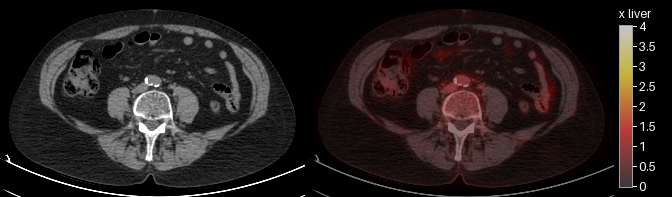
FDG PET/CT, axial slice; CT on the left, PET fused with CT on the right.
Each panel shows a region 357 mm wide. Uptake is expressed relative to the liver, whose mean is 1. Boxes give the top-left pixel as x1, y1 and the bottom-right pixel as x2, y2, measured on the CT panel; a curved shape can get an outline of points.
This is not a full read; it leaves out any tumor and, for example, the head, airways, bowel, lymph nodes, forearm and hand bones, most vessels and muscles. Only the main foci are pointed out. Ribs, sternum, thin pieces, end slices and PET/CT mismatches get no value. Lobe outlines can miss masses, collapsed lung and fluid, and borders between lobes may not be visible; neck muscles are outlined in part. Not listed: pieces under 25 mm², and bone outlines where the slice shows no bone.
The slice passes through the abdomen.
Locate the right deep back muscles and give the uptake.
At x1=99 y1=133 x2=145 y2=167; mean uptake 0.3 times the liver's.
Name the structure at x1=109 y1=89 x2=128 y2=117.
Right psoas, mean uptake 0.3 times the liver's.
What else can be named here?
Inferior vena cava: x1=137 y1=85 x2=145 y2=90
Left deep back muscles: x1=156 y1=135 x2=204 y2=169; mean uptake 0.3 times the liver's
Left common iliac artery: x1=156 y1=80 x2=159 y2=85
Left psoas: x1=174 y1=88 x2=196 y2=122; mean uptake 0.3 times the liver's
Vertebra: x1=133 y1=91 x2=171 y2=120 and x1=169 y1=122 x2=177 y2=131 and outline 141,124 149,131 153,131 164,124 164,131 160,132 153,142 150,159 146,159 147,140 145,134 139,129; mean uptake 0.7 times the liver's